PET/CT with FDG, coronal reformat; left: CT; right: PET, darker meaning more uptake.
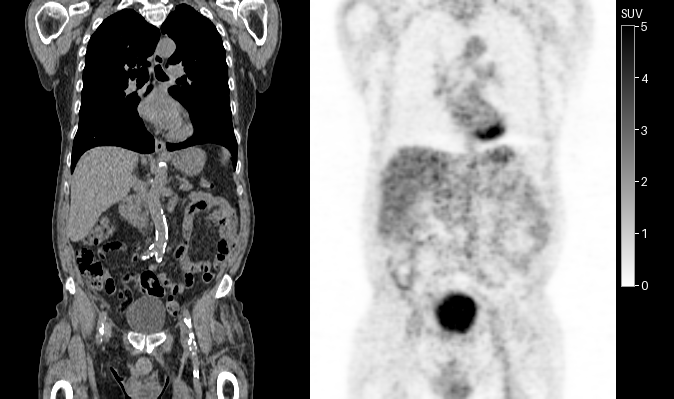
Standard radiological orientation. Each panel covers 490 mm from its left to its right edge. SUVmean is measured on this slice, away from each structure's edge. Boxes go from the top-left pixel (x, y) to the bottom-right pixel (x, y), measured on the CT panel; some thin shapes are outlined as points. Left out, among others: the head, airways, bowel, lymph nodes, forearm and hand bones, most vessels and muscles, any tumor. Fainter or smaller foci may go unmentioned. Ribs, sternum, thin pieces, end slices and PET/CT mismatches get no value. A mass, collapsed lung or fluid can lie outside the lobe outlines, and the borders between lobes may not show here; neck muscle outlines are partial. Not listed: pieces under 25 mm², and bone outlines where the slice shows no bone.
The plane lies in the middle of the trunk.
The bladder is at (126, 298) to (164, 332), peak above the display maximum of SUV 5. Liver (66, 146) to (137, 241) and (141, 157) to (144, 162): mean SUV 2.4. Lower lobe of the left lung outline (211, 96) (228, 96) (232, 134) (236, 139) (236, 164) (234, 166) (231, 150) (222, 143) (201, 141) (200, 143) (192, 143) (177, 149) (168, 149) (166, 145) (167, 142) (175, 144) (192, 136) (194, 126) (190, 119) (190, 114) (193, 116) (201, 108) (205, 99): mean SUV 0.4. Lower lobe of the right lung (70, 101) to (153, 171): mean SUV 0.3. Middle lobe of the right lung (79, 88) to (133, 115): mean SUV 0.4. The upper lobe of the left lung is at (162, 4) to (228, 115), mean SUV 0.4. Upper lobe of the right lung, (82, 9) to (159, 91), mean SUV 0.4. Pancreas at (179, 180) to (192, 190) and (133, 200) to (139, 209). Stomach with its contents (172, 146) to (204, 175): mean SUV 2.3. The heart muscle is at (167, 114) to (193, 139), mean SUV 4.1. The left atrium is at (140, 90) to (179, 130), mean SUV 2.0. Left ventricle at (172, 120) to (180, 130). Aorta (146, 165) to (167, 248) and (157, 39) to (175, 57): mean SUV 1.9. Left external iliac or femoral artery at (183, 309) to (190, 327). Left common iliac artery at (155, 249) to (163, 261). Left femoral artery at (188, 333) to (195, 349). Right external iliac or femoral artery at (96, 311) to (106, 344). Right common iliac artery at (141, 247) to (156, 259). The left external iliac or femoral vein is at (178, 318) to (187, 347), mean SUV 1.4. Right external iliac or femoral vein: (104, 320) to (111, 340). IVC: outline (131, 176) (140, 180) (143, 184) (147, 224) (144, 224) (143, 212) (145, 208) (143, 202) (136, 199) (136, 193) (130, 184). Pulmonary artery (169, 67) to (183, 76) and (127, 84) to (142, 93): mean SUV 1.8. The left iliopsoas muscle is at (192, 283) to (218, 353), mean SUV 0.8. The right iliopsoas muscle is at (77, 292) to (95, 336), mean SUV 0.7. The left pubis is at (146, 332) to (165, 353), mean SUV 1.4. Left iliac bone (215, 273) to (231, 297): mean SUV 1.0. Right pubis (127, 332) to (143, 349): mean SUV 1.6. Right iliac bone: (65, 277) to (74, 293). The left femur is at (217, 371) to (237, 398), mean SUV 0.4. Right femur, (51, 378) to (72, 398), mean SUV 0.3. The left humerus is at (237, 0) to (266, 44), mean SUV 0.5. Right humerus (35, 2) to (68, 44): mean SUV 0.4. Left scapula, (216, 0) to (239, 18), mean SUV 0.8. Right scapula, (68, 0) to (87, 16), mean SUV 0.8. Vertebrae (parts of two levels), (131, 0) to (161, 8) and (162, 0) to (167, 3) and (145, 9) to (164, 23), mean SUV 1.9. Right ribs at (117, 0) to (130, 8) and (140, 9) to (143, 14) and (93, 19) to (101, 29) and (84, 36) to (89, 42) and (80, 47) to (85, 55) and (79, 62) to (83, 70) and (77, 81) to (81, 91) and (75, 101) to (79, 113) and (71, 126) to (77, 138) and (66, 152) to (70, 164) and (64, 182) to (67, 190). Left ribs: (165, 4) to (171, 12) and (200, 7) to (211, 18) and (216, 24) to (223, 35) and (223, 41) to (229, 50) and (226, 56) to (231, 66) and (228, 79) to (232, 89) and (230, 101) to (234, 113) and (233, 129) to (239, 141) and (237, 159) to (239, 171) and (237, 185) to (241, 188).